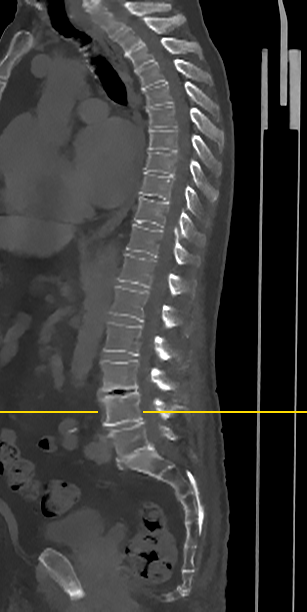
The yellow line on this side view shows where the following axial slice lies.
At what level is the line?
The line runs through the body of L4.
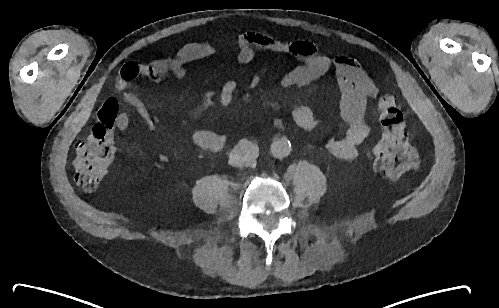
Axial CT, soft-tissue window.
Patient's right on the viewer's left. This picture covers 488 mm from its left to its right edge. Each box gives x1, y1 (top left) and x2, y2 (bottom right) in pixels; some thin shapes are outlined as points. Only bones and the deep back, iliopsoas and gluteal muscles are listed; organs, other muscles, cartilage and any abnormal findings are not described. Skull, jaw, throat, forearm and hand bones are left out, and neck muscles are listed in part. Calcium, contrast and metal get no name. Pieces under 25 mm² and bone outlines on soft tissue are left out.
| Structure | Location |
|---|---|
| L4 vertebra | x1=238 y1=177 x2=290 y2=264 |
| left deep back muscles | x1=278 y1=230 x2=343 y2=278 |
| right deep back muscles | x1=195 y1=234 x2=263 y2=282 |
| left psoas | x1=290 y1=162 x2=323 y2=205 |
| right psoas | x1=195 y1=176 x2=235 y2=213 |